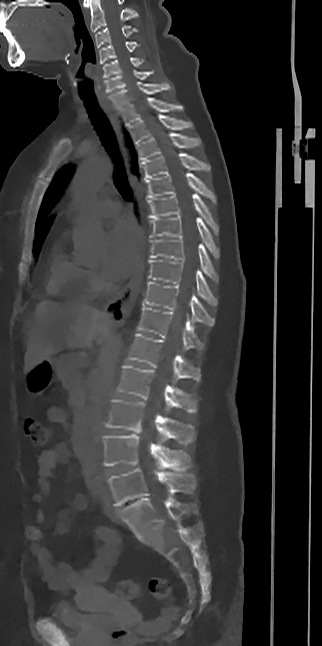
CT, curved sagittal reformat along the spine, bone window.
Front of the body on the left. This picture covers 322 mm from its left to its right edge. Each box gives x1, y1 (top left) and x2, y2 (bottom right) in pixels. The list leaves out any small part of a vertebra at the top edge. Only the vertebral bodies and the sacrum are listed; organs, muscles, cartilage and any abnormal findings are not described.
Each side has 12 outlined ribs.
Levels are numbered from the top of the neck down, with 7 cervical, then 12 thoracic (whether or not they carry ribs), then lumbar. Counted this way, this spine has four lumbar vertebrae, the last being L4. Other ways of numbering can give other names.
Vertebral levels from the top down:
C2: x1=89 y1=0 x2=106 y2=31 (only partly shown)
C3: x1=96 y1=28 x2=109 y2=41
C4: x1=100 y1=46 x2=115 y2=57
C5: x1=103 y1=60 x2=119 y2=74
C6: x1=107 y1=76 x2=122 y2=87
C7: x1=112 y1=88 x2=128 y2=105
T1: x1=121 y1=104 x2=136 y2=120
T2: x1=131 y1=122 x2=146 y2=139
T3: x1=139 y1=139 x2=158 y2=157
T4: x1=144 y1=156 x2=166 y2=175
T5: x1=149 y1=175 x2=173 y2=195
T6: x1=150 y1=196 x2=180 y2=214
T7: x1=153 y1=216 x2=180 y2=235
T8: x1=152 y1=238 x2=182 y2=257
T9: x1=150 y1=258 x2=182 y2=281
T10: x1=145 y1=280 x2=178 y2=306
T11: x1=140 y1=306 x2=171 y2=333
T12: x1=130 y1=334 x2=160 y2=363
L1: x1=119 y1=364 x2=152 y2=396
L2: x1=108 y1=400 x2=143 y2=429
L3: x1=103 y1=435 x2=138 y2=465
L4: x1=110 y1=470 x2=146 y2=503
Sacrum and coccyx: x1=120 y1=496 x2=211 y2=635